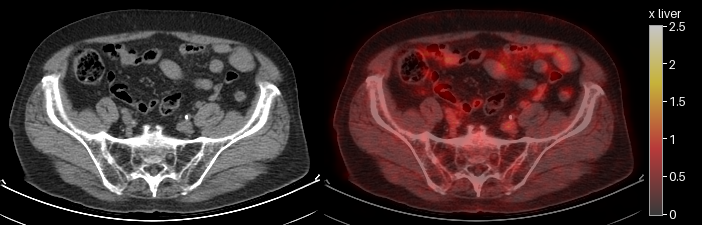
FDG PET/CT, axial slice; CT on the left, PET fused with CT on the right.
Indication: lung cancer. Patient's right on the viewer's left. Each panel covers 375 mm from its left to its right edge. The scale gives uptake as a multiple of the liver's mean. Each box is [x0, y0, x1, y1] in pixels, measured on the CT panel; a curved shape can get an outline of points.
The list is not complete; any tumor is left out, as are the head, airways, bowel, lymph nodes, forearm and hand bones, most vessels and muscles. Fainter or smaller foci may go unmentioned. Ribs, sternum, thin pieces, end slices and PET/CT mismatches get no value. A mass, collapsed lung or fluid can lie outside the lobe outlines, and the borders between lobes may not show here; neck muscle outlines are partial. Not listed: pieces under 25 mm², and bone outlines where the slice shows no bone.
Pelvic level.
[{"structure": "left iliac artery", "location": "[195, 102, 201, 107]"}, {"structure": "right iliac artery", "location": "[121, 108, 127, 113]"}, {"structure": "left iliac vein", "location": "[178, 121, 192, 132]"}, {"structure": "right iliac vein", "location": "[122, 113, 131, 124]"}, {"structure": "left deep back muscles", "location": "[159, 183, 178, 198]", "uptake": "mean uptake 0.4 times the liver's"}, {"structure": "right deep back muscles", "location": "[127, 180, 147, 196]", "uptake": "mean uptake 0.4 times the liver's"}, {"structure": "left gluteus maximus", "location": "[190, 166, 261, 200]", "uptake": "mean uptake 0.4 times the liver's"}, {"structure": "right gluteus maximus", "location": "[54, 162, 106, 198]", "uptake": "mean uptake 0.4 times the liver's"}, {"structure": "left gluteus medius", "location": "outline 280,109 286,116 287,131 281,148 275,154 211,172 217,159 226,151 264,134", "uptake": "mean uptake 0.3 times the liver's"}, {"structure": "right gluteus medius", "location": "[25, 114, 93, 170]", "uptake": "mean uptake 0.4 times the liver's"}, {"structure": "right gluteus minimus", "location": "[39, 98, 56, 127]"}, {"structure": "left iliopsoas", "location": "[194, 99, 257, 136]", "uptake": "mean uptake 0.4 times the liver's"}, {"structure": "right iliopsoas", "location": "[62, 98, 117, 132]", "uptake": "mean uptake 0.5 times the liver's"}, {"structure": "left ilium", "location": "outline 266,82 276,87 278,94 271,100 263,124 224,148 199,184 184,194 186,177 202,148 203,138 222,138 242,129 252,119 261,96 260,86", "uptake": "mean uptake 0.4 times the liver's"}, {"structure": "right ilium", "location": "outline 50,75 57,77 57,91 64,116 76,128 89,134 103,133 103,147 113,161 119,183 123,187 119,194 104,185 85,146 51,120 45,91 41,85 43,78", "uptake": "mean uptake 0.5 times the liver's"}, {"structure": "sacrum", "location": "[103, 126, 202, 195]", "uptake": "mean uptake 0.5 times the liver's"}]